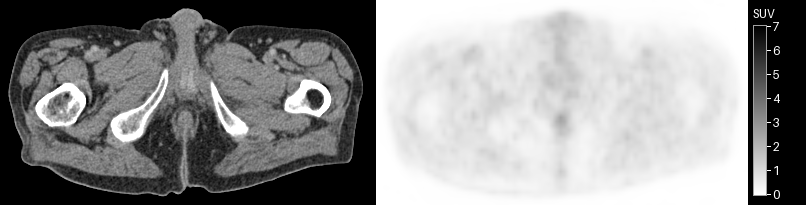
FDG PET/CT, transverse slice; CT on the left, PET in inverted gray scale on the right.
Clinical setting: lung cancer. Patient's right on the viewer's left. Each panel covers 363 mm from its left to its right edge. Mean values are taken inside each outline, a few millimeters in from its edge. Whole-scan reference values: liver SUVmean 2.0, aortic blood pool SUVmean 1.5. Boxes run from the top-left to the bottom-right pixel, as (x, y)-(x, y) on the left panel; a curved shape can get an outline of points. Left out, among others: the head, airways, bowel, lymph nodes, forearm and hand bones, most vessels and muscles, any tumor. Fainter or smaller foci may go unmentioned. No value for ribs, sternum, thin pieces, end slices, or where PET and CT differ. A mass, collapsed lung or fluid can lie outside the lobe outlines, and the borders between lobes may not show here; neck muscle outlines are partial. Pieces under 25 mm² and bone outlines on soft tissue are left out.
Pelvis.
[{"structure": "left gluteus maximus", "location": "(217, 127)-(335, 175)", "uptake": "SUVmean about 0.7"}, {"structure": "right gluteus maximus", "location": "(31, 134)-(158, 177)", "uptake": "SUVmean about 0.8"}, {"structure": "right iliopsoas", "location": "(59, 59)-(84, 83)", "uptake": "SUVmean about 0.9"}, {"structure": "left inferior pubic (ischiopubic) ramus and ischium", "location": "outline (210, 81) (227, 109) (246, 125) (247, 130) (243, 135) (231, 135) (220, 121) (211, 96)", "uptake": "SUVmean about 0.6"}, {"structure": "right inferior pubic (ischiopubic) ramus and ischium", "location": "outline (164, 70) (167, 70) (166, 87) (147, 117) (143, 132) (133, 140) (119, 140) (111, 129) (111, 121) (119, 114) (143, 105) (156, 90)", "uptake": "SUVmean about 0.5"}, {"structure": "left femur", "location": "(285, 79)-(330, 116)", "uptake": "SUVmean about 0.5"}, {"structure": "right femur", "location": "(35, 83)-(85, 126)", "uptake": "SUVmean about 0.5"}]